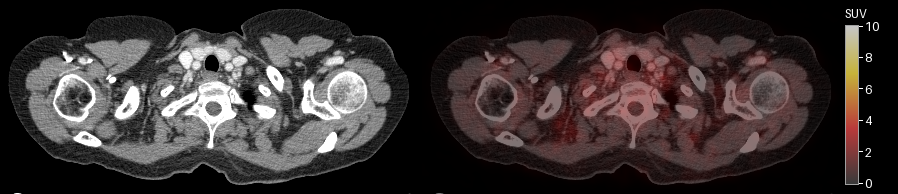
18F-FDG PET/CT, transverse slice; CT on the left, PET fused with CT on the right.
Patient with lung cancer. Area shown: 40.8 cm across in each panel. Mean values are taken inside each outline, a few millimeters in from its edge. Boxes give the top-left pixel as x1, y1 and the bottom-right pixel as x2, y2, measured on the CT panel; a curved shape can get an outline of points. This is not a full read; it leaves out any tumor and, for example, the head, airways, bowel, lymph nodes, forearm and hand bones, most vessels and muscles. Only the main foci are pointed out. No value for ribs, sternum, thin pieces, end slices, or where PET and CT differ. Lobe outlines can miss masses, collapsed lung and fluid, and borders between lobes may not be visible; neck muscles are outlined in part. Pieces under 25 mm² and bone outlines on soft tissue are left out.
Level of the thoracic inlet.
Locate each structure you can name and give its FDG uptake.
[{"structure": "upper lobe of the left lung", "location": "x1=246 y1=92 x2=254 y2=108"}, {"structure": "left lobe of the thyroid", "location": "x1=212 y1=46 x2=231 y2=62"}, {"structure": "right lobe of the thyroid", "location": "x1=191 y1=46 x2=211 y2=60"}, {"structure": "left paraspinal muscles", "location": "x1=217 y1=120 x2=245 y2=144", "uptake": "mean SUV 0.6"}, {"structure": "right paraspinal muscles", "location": "x1=178 y1=117 x2=207 y2=141", "uptake": "mean SUV 0.7"}, {"structure": "left clavicle", "location": "x1=266 y1=66 x2=283 y2=89"}, {"structure": "right clavicle", "location": "x1=114 y1=88 x2=139 y2=118", "uptake": "mean SUV 0.7"}, {"structure": "left humerus", "location": "x1=327 y1=71 x2=366 y2=115", "uptake": "mean SUV 0.4"}, {"structure": "right humerus", "location": "x1=53 y1=73 x2=95 y2=121", "uptake": "mean SUV 0.4"}, {"structure": "left scapula", "location": "x1=302 y1=82 x2=343 y2=119 and x1=319 y1=132 x2=337 y2=152", "uptake": "mean SUV 0.8"}, {"structure": "right scapula", "location": "x1=75 y1=131 x2=100 y2=146"}, {"structure": "vertebrae (parts of two levels)", "location": "x1=198 y1=82 x2=228 y2=91 and outline 220,94 227,94 234,116 220,122 214,129 211,148 208,147 211,139 208,125 199,116 184,114 184,111 193,108 200,95"}, {"structure": "right ribs", "location": "x1=160 y1=86 x2=173 y2=94 and x1=161 y1=91 x2=196 y2=116"}, {"structure": "left ribs", "location": "x1=260 y1=85 x2=270 y2=94 and x1=230 y1=90 x2=242 y2=102 and x1=257 y1=106 x2=274 y2=117"}]